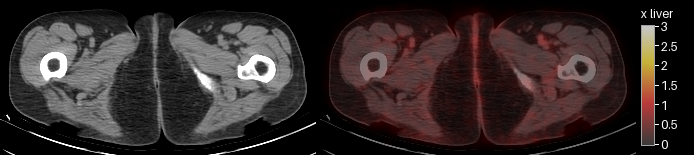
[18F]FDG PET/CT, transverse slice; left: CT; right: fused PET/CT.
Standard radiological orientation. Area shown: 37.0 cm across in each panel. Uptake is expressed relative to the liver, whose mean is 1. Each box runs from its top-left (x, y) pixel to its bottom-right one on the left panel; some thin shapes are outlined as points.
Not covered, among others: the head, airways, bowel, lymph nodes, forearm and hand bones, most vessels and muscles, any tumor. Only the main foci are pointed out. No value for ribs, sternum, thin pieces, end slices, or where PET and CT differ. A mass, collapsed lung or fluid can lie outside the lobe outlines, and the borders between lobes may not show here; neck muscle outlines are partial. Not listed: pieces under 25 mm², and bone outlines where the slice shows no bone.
Pelvis.
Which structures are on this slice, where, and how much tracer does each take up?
Left gluteus maximus, (201, 92) to (271, 131), mean uptake 0.3 times the liver's. Right gluteus maximus, (45, 91) to (116, 131), mean uptake 0.3 times the liver's. Left inferior pubic (ischiopubic) ramus and ischium: (194, 69) to (213, 90). Left femur (238, 54) to (275, 82): mean uptake 0.1 times the liver's. Right femur, (40, 52) to (66, 79), mean uptake 0.2 times the liver's.